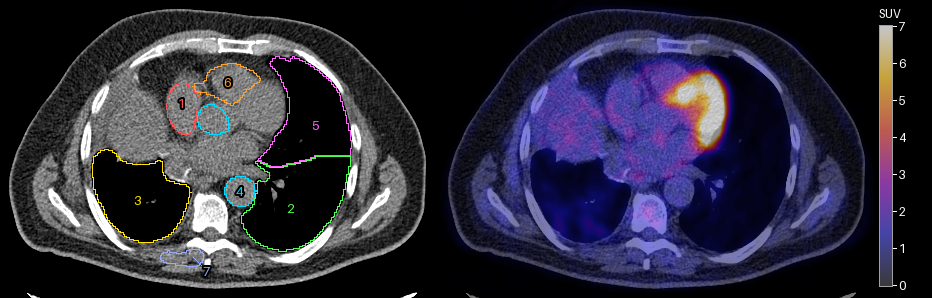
[18F]FDG PET/CT, axial view; left: CT; right: fused PET/CT.
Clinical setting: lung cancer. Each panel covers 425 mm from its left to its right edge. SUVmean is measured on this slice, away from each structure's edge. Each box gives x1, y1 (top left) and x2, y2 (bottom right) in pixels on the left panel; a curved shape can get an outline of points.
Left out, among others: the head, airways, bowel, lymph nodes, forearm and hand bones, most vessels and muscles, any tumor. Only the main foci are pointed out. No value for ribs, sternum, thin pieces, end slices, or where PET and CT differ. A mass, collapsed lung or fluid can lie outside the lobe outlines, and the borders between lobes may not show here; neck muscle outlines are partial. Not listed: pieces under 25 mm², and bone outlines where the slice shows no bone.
Lower chest and upper abdomen.
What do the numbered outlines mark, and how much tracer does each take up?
1: right atrium, SUVmean 1.7, similar to the liver
2: left lower lobe, SUVmean 0.5, well below the liver
3: right lower lobe, SUVmean 0.9, below the liver
4: aorta, SUVmean 1.4, below the liver
5: left upper lobe, SUVmean 0.4, well below the liver
6: right ventricle, SUVmean 2.9, above the liver
7: right deep back muscles, SUVmean 0.9
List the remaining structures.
Liver: x1=106 y1=86 x2=165 y2=160; SUVmean 1.8
Myocardium: x1=232 y1=81 x2=288 y2=140; above SUV 7, the top of the scale
Left atrium: x1=189 y1=132 x2=254 y2=174; SUVmean 1.5, below the liver
Left ventricle: x1=234 y1=95 x2=274 y2=132; SUVmean 5.0, well above the liver
Left deep back muscles: x1=214 y1=250 x2=256 y2=269; SUVmean 1.0
Left scapula: x1=353 y1=189 x2=389 y2=226
Right scapula: x1=48 y1=189 x2=78 y2=225
Sternum: x1=217 y1=38 x2=254 y2=53
Vertebrae (parts of two levels): x1=194 y1=195 x2=226 y2=232 and x1=180 y1=238 x2=242 y2=252 and x1=204 y1=259 x2=210 y2=269; SUVmean 1.8
Right ribs: x1=130 y1=46 x2=162 y2=66 and x1=92 y1=86 x2=108 y2=112 and x1=81 y1=126 x2=89 y2=160 and outline 87,192 91,193 117,239 131,249 121,248 107,236 90,208
Left ribs: x1=309 y1=60 x2=342 y2=92 and x1=352 y1=126 x2=359 y2=149 and x1=347 y1=166 x2=356 y2=197 and outline 327,229 330,229 330,234 325,242 299,262 270,259 303,249